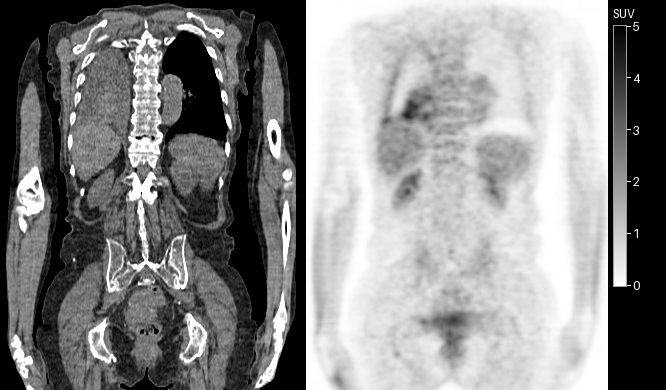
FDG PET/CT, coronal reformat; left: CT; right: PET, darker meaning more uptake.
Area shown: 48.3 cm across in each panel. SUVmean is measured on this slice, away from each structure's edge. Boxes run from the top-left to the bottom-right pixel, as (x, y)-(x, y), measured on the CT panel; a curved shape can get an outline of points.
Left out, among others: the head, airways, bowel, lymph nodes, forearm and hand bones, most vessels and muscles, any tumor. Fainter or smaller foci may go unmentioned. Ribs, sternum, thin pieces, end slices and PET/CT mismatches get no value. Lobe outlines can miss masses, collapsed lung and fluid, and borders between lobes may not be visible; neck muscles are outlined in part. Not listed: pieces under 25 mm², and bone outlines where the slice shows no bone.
The plane lies in the back part of the trunk.
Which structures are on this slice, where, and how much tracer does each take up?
[{"structure": "left kidney", "location": "(170, 161)-(197, 192)", "uptake": "mean SUV 2.2, similar to the liver"}, {"structure": "right kidney", "location": "(87, 171)-(113, 205)", "uptake": "mean SUV 2.6, above the liver"}, {"structure": "liver", "location": "(72, 124)-(120, 179)", "uptake": "mean SUV 2.0"}, {"structure": "lower lobe of the left lung", "location": "(163, 34)-(226, 141)", "uptake": "mean SUV 0.5, well below the liver"}, {"structure": "spleen", "location": "(168, 133)-(224, 179)", "uptake": "mean SUV 1.7, similar to the liver"}, {"structure": "aorta", "location": "(162, 75)-(181, 125)", "uptake": "mean SUV 1.7, similar to the liver"}, {"structure": "left paraspinal muscles", "location": "(146, 189)-(181, 260) and (149, 19)-(164, 36)", "uptake": "mean SUV 0.9"}, {"structure": "right paraspinal muscles", "location": "(104, 199)-(140, 260) and (123, 21)-(142, 38)", "uptake": "mean SUV 0.9"}, {"structure": "left gluteus maximus", "location": "(195, 257)-(234, 389)", "uptake": "mean SUV 0.7"}, {"structure": "right gluteus maximus", "location": "(59, 261)-(101, 387)", "uptake": "mean SUV 0.6"}, {"structure": "left gluteus medius", "location": "(185, 244)-(195, 269)"}, {"structure": "right gluteus medius", "location": "(102, 249)-(106, 263)"}, {"structure": "left ischium", "location": "(180, 313)-(206, 363)", "uptake": "mean SUV 0.9"}, {"structure": "left iliac bone", "location": "(168, 234)-(186, 288)", "uptake": "mean SUV 1.5"}, {"structure": "right iliac bone", "location": "(107, 240)-(124, 291)", "uptake": "mean SUV 1.5"}, {"structure": "right ischium", "location": "(88, 319)-(114, 363)", "uptake": "mean SUV 0.8"}, {"structure": "sacrum", "location": "outline (146, 249) (149, 262) (159, 264) (164, 259) (164, 267) (170, 274) (175, 274) (176, 276) (174, 279) (176, 288) (168, 286) (162, 276) (153, 271) (147, 263) (144, 263) (141, 271) (148, 272) (152, 276) (153, 282) (137, 284) (140, 274) (135, 271) (129, 284) (120, 290) (116, 290) (115, 277) (127, 269) (128, 261) (130, 264) (136, 264) (137, 266) (142, 262) (142, 253)", "uptake": "mean SUV 1.2"}, {"structure": "left humerus", "location": "(267, 118)-(280, 158) and (282, 169)-(291, 179)", "uptake": "mean SUV 0.5"}, {"structure": "right humerus", "location": "(16, 165)-(44, 209)", "uptake": "mean SUV 0.4"}, {"structure": "left scapula", "location": "outline (189, 11) (196, 17) (200, 17) (207, 28) (218, 28) (219, 30) (222, 30) (221, 35) (217, 38) (213, 33) (204, 29) (204, 24) (194, 16) (188, 18) (187, 13)"}, {"structure": "right scapula", "location": "outline (104, 19) (105, 25) (103, 27) (99, 25) (94, 28) (83, 51) (80, 53) (74, 53) (73, 49) (75, 45) (82, 45) (87, 40) (92, 28)", "uptake": "mean SUV 1.1"}, {"structure": "vertebrae (parts of 14 levels)", "location": "(144, 21)-(146, 27) and (141, 30)-(150, 40) and (127, 39)-(144, 50) and (148, 39)-(161, 50) and (135, 56)-(157, 70) and (134, 73)-(157, 87) and (133, 88)-(159, 102) and (132, 105)-(159, 117) and (131, 120)-(159, 136) and (128, 137)-(161, 153) and (129, 154)-(156, 166) and (121, 172)-(167, 203) and (126, 191)-(130, 200) and (151, 191)-(156, 200) and (137, 201)-(143, 218) and (138, 219)-(145, 235) and (141, 236)-(147, 246)", "uptake": "mean SUV 1.7"}, {"structure": "right ribs", "location": "(99, 36)-(105, 40) and (112, 39)-(125, 46) and (129, 51)-(136, 61) and (82, 52)-(94, 68) and (76, 73)-(83, 87) and (74, 92)-(79, 106) and (71, 112)-(75, 125) and (68, 133)-(71, 147) and (71, 165)-(73, 175) and (80, 187)-(83, 194)"}, {"structure": "left ribs", "location": "(179, 24)-(203, 36) and (164, 37)-(174, 44) and (206, 47)-(216, 59) and (156, 51)-(161, 61) and (215, 69)-(221, 81) and (221, 90)-(226, 104) and (225, 114)-(230, 128) and (226, 141)-(228, 155) and (219, 176)-(222, 188)"}]
Focal uptake in the chest, right of the midline, at (95, 96)-(125, 119): SUV up to 4.5 here.